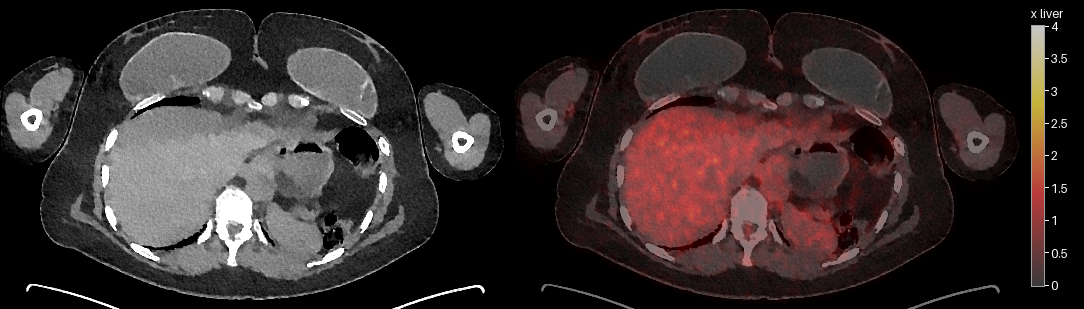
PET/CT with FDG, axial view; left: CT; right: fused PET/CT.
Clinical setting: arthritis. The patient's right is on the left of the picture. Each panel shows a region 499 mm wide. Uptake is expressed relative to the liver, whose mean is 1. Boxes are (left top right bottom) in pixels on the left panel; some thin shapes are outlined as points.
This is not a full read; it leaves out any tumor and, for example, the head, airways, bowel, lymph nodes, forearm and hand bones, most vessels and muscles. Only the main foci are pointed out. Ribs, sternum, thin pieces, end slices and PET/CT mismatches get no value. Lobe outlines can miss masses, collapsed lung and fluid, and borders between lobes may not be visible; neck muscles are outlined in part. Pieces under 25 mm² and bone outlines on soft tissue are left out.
The slice passes through the abdomen.
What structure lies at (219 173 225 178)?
Inferior vena cava.
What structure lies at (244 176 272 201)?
Aorta, mean uptake 0.8 times the liver's.
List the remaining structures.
Left deep back muscles: (237 243 290 274); mean uptake 0.3 times the liver's
Sternum: (249 101 261 108)
Right deep back muscles: (174 240 227 270); mean uptake 0.3 times the liver's
Vertebrae (parts of two levels): (215 191 252 236) and (227 242 238 265)
Right middle lobe: (155 96 197 104)
Spleen: (265 203 321 253); mean uptake 0.8 times the liver's
Right ribs: (134 95 162 110) and (106 131 116 150) and (103 166 108 185) and (106 206 116 230) and (197 221 213 243) and (130 243 159 259)
Left humerus: (453 131 473 153); mean uptake 0.1 times the liver's
Left ribs: (341 111 367 125) and (378 137 388 154) and (380 174 385 191) and (361 211 371 231) and (253 221 267 244) and (308 249 342 267)
Stomach: (262 137 335 199); mean uptake 0.3 times the liver's
Right humerus: (20 107 42 130); mean uptake 0.1 times the liver's
Right lower lobe: (178 234 197 245)
Liver: (107 105 286 245); mean uptake on this slice 1.0 times the whole liver's mean